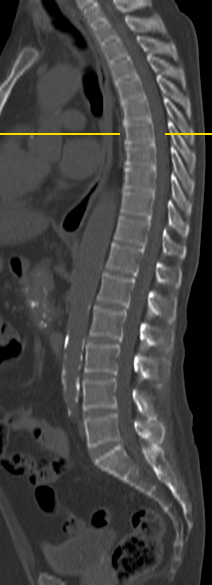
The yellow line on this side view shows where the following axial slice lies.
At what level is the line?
The line runs through the body of T7.
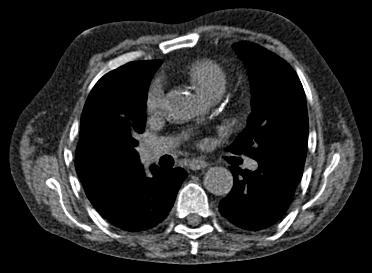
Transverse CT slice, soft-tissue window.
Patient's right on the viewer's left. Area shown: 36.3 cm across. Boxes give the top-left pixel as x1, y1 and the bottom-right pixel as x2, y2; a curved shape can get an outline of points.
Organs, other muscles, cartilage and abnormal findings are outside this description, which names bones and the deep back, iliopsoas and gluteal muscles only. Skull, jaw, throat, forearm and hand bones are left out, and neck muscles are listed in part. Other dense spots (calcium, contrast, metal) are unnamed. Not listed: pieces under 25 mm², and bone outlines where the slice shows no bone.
The part of T6 is at x1=192 y1=241 x2=197 y2=253. T7 vertebra at x1=178 y1=184 x2=209 y2=217 and x1=175 y1=224 x2=212 y2=237. Left 4th rib at x1=296 y1=69 x2=311 y2=102. The left 5th rib is at x1=309 y1=132 x2=315 y2=152. Left 6th rib at x1=301 y1=169 x2=311 y2=194. The left 7th rib is at x1=266 y1=212 x2=295 y2=239. Left 8th rib: x1=212 y1=216 x2=222 y2=230. The right 3rd rib is at x1=89 y1=69 x2=109 y2=91. Right 4th rib: x1=70 y1=121 x2=77 y2=140. Right 5th rib: x1=64 y1=150 x2=71 y2=166. Right 6th rib: x1=70 y1=177 x2=78 y2=197. Right 7th rib at x1=89 y1=210 x2=118 y2=237. Sternum: x1=159 y1=33 x2=198 y2=52. Left scapula: x1=304 y1=154 x2=339 y2=207. Right scapula: x1=46 y1=178 x2=91 y2=230. The left deep back muscles are at x1=201 y1=235 x2=235 y2=253. The right deep back muscles are at x1=155 y1=235 x2=188 y2=251.